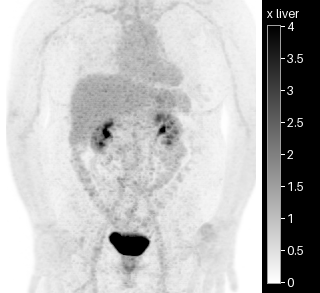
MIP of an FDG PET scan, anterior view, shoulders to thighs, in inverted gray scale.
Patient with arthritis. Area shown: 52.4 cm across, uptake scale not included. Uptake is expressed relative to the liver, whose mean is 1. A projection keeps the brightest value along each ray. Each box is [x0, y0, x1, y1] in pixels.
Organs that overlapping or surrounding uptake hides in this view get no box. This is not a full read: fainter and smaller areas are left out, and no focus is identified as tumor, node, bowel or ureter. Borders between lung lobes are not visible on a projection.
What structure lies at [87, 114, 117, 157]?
Right kidney, peak above 4 times the liver's mean, the top of the scale.
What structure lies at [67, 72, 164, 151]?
Liver, projected value about 1.3 x the liver's mean.
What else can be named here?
Heart: [115, 46, 185, 89]; peak uptake 1.7 times the liver's mean
Left kidney: [149, 107, 184, 151]; peak above 4 times the liver's mean, the top of the scale
Urinary bladder: [107, 230, 151, 259]; peak above 4 times the liver's mean, the top of the scale